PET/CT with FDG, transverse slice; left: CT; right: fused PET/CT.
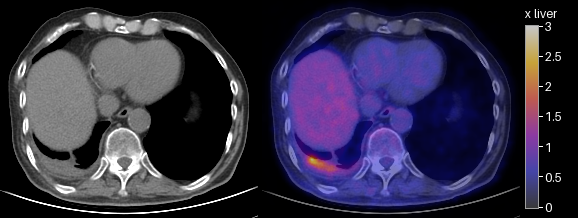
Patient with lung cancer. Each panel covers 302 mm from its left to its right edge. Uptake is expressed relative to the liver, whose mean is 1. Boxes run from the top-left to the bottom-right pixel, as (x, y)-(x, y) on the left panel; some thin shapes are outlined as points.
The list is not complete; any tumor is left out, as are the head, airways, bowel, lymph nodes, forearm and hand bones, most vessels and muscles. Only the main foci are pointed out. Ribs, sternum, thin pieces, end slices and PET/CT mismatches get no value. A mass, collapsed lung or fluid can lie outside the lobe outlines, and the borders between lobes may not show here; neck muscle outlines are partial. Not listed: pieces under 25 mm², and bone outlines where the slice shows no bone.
Level of the lung bases and upper abdomen.
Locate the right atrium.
At (90, 73)-(114, 92).
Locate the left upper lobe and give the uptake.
At (166, 32)-(221, 78); mean uptake 0.1 times the liver's.
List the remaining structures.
Right ribs: (17, 62)-(24, 77) and (20, 92)-(24, 107) and (23, 119)-(27, 133) and (27, 146)-(36, 168) and (92, 158)-(107, 178) and (56, 185)-(75, 192)
Right lower lobe: outline (103, 122) (109, 123) (98, 138) (96, 158) (87, 164) (70, 159) (75, 150) (80, 150) (80, 147) (88, 143) (95, 126) and (42, 145)-(68, 157) and (51, 171)-(80, 180)
Sternum: (115, 26)-(128, 32)
Right ventricle: (92, 39)-(154, 86); mean uptake 0.7 times the liver's
Left ventricle: (138, 46)-(176, 93); mean uptake 0.7 times the liver's
Aorta: (127, 108)-(151, 131); mean uptake 0.7 times the liver's
Vertebrae (parts of two levels): (105, 128)-(142, 169) and (113, 169)-(135, 193)
Inferior vena cava: (98, 95)-(119, 114); mean uptake 0.8 times the liver's
Left ribs: (216, 54)-(226, 68) and (231, 81)-(236, 95) and (231, 105)-(236, 119) and (226, 133)-(231, 151) and (141, 153)-(160, 177) and (182, 175)-(209, 189)
Myocardium: outline (158, 40) (170, 41) (179, 49) (182, 56) (181, 71) (175, 85) (165, 95) (143, 103) (129, 96) (125, 83) (142, 53); mean uptake 0.6 times the liver's
Liver: (26, 50)-(96, 149); mean uptake on this slice 1.0 times the whole liver's mean
Left lower lobe: (144, 69)-(231, 180); mean uptake 0.3 times the liver's
Right middle lobe: outline (71, 31) (73, 34) (64, 44) (48, 50) (34, 59) (45, 47) (51, 45) (61, 36)
Right deep back muscles: (84, 178)-(118, 195); mean uptake 0.7 times the liver's
Left deep back muscles: (128, 176)-(172, 195); mean uptake 0.6 times the liver's
Focal uptake in the chest, right of the midline, next to the right lower lobe, at (47, 157)-(63, 164): peak uptake 2.7 times the liver's mean.